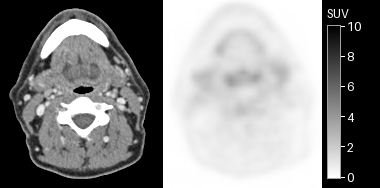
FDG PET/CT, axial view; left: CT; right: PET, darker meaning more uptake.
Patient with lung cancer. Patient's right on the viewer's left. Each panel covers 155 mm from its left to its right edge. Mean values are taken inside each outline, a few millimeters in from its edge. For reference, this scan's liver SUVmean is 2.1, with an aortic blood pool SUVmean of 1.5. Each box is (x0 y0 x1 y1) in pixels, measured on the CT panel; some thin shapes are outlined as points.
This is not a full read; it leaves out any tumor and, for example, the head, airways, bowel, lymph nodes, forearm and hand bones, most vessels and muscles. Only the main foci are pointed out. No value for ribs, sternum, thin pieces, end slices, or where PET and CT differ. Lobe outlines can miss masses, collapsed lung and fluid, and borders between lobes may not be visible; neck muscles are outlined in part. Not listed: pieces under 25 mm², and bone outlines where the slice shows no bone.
Level of the middle cervical spine.
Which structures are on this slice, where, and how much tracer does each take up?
Cervical vertebra: (56 98 112 137); SUVmean 1.8
A focus of increased uptake lies at the level of the middle of the neck, near the midline, in front of the spine, at (62 71 97 86); peak SUV 3.9 in this picture.